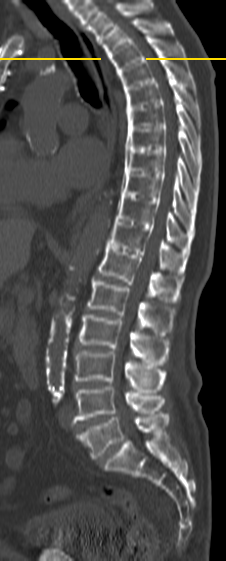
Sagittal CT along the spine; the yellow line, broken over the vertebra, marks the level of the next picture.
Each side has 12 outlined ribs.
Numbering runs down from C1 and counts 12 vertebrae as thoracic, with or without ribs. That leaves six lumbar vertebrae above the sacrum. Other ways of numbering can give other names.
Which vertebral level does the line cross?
The slice is at T4.
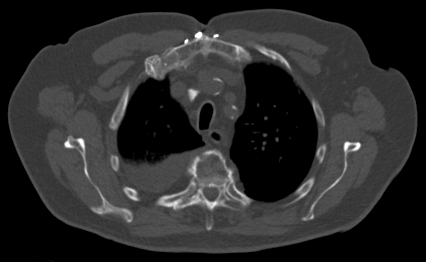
Axial CT, bone window.
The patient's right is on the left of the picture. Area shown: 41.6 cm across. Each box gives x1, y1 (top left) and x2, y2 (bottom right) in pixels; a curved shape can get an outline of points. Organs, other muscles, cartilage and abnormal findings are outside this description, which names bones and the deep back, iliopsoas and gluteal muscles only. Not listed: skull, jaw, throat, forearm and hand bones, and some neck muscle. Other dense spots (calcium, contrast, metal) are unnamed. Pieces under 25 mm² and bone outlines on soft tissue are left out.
Structures:
- T4: x1=192 y1=150 x2=230 y2=186 and x1=205 y1=218 x2=210 y2=229
- Part of T5: outline 201,187 201,194 210,202 218,197 218,187 223,187 224,194 231,201 243,205 244,210 226,206 208,209 200,203 178,209 173,207 182,199 191,198
- Left rib 2: x1=255 y1=45 x2=291 y2=70
- Left rib 3: x1=312 y1=100 x2=323 y2=126
- Left rib 4: x1=317 y1=145 x2=325 y2=162
- Left rib 5: x1=228 y1=184 x2=250 y2=205 and x1=286 y1=177 x2=313 y2=206
- Right rib 1: x1=146 y1=57 x2=166 y2=78
- Right rib 2: x1=109 y1=88 x2=128 y2=129
- Right rib 3: x1=110 y1=156 x2=117 y2=170
- Right rib 4: x1=124 y1=187 x2=139 y2=199
- Right rib 5: x1=155 y1=189 x2=189 y2=209
- Sternum: x1=169 y1=34 x2=241 y2=65
- Left scapula: outline 346,141 359,142 360,148 347,155 347,165 343,175 317,201 313,217 303,219 319,195 341,174 344,167 343,144
- Right scapula: outline 69,136 84,140 91,180 108,201 131,211 130,221 117,214 98,213 92,209 101,200 84,172 80,153 64,146
- Left paraspinal muscles: x1=215 y1=210 x2=245 y2=229
- Right paraspinal muscles: x1=170 y1=207 x2=203 y2=227